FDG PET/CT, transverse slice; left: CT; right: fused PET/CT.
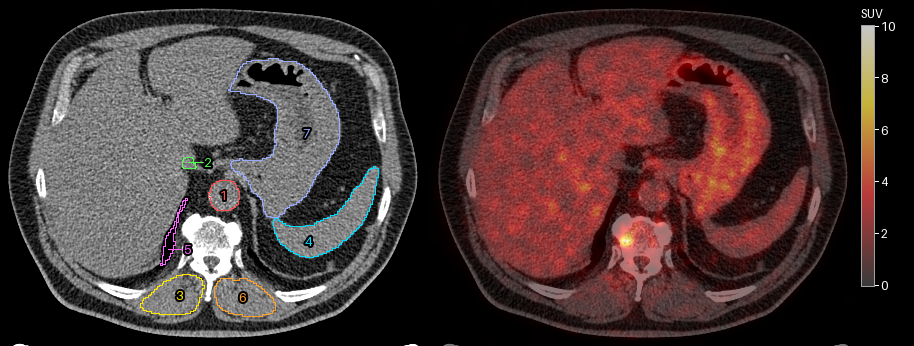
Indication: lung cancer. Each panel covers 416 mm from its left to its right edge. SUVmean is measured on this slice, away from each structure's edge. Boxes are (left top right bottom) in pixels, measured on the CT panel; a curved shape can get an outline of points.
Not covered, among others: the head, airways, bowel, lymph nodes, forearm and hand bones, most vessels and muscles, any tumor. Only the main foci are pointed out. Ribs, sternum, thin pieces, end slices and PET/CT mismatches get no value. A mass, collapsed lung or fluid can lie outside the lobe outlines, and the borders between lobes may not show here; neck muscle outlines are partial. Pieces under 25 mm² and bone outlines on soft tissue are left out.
Level of the lung bases and upper abdomen.
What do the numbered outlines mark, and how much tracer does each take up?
1: aorta, SUVmean 2.2, similar to the liver
2: inferior vena cava
3: right deep back muscles, SUVmean 1.3
4: spleen, SUVmean 2.0, below the liver
5: right lower lobe
6: left deep back muscles, SUVmean 0.9
7: stomach, SUVmean 3.1; within 1 cm of its outline or inside it: peak SUV 6.1 in this picture
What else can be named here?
Liver: (45 35 253 276); SUVmean 2.5
Vertebrae (parts of two levels): (183 215 239 270) and (193 268 227 301); SUVmean 2.4 away from the focus
Right ribs: (53 109 62 122) and (37 168 44 196) and (178 247 190 267) and (97 281 141 297)
Left ribs: (374 120 384 140) and (380 188 390 217) and (235 251 241 266) and (276 286 326 301)
A focus of increased uptake lies in the spine, at (188 224 206 248); peak SUV 9.3 in this picture.